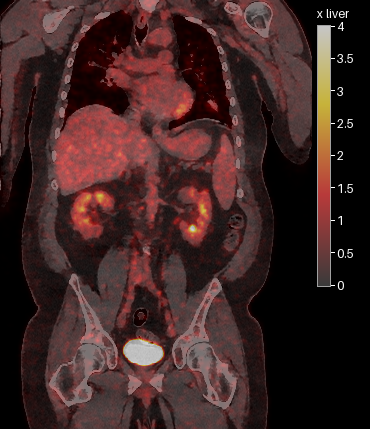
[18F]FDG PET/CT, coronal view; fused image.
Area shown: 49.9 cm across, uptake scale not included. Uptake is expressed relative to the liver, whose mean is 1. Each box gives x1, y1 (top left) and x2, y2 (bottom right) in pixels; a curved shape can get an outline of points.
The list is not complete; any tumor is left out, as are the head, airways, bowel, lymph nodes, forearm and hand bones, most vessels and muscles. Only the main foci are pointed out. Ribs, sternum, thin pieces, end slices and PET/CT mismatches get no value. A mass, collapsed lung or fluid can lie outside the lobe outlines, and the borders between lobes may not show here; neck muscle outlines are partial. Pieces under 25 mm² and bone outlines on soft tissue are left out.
The plane lies in the middle of the trunk.
Left adrenal gland at x1=169 y1=165 x2=174 y2=175. The right adrenal gland is at x1=126 y1=164 x2=132 y2=178. Urinary bladder, x1=126 y1=344 x2=160 y2=364, peak above 4 times the liver's mean, the top of the scale. Left kidney, x1=178 y1=186 x2=210 y2=243, mean uptake 1.4 times the liver's. The right kidney is at x1=70 y1=190 x2=113 y2=239, mean uptake 1.5 times the liver's. The liver is at x1=55 y1=104 x2=132 y2=194 and x1=140 y1=135 x2=153 y2=160 and x1=174 y1=126 x2=182 y2=130, mean uptake on this slice 1.0 times the whole liver's mean. Left lower lobe: outline 207,108 214,110 221,119 203,115 202,117 185,120 174,127 170,125 170,121 181,119 191,109. The right lower lobe is at x1=65 y1=84 x2=126 y2=117, mean uptake 0.2 times the liver's. Right middle lobe, x1=70 y1=71 x2=120 y2=92, mean uptake 0.3 times the liver's. Left upper lobe, x1=173 y1=15 x2=231 y2=123, mean uptake 0.3 times the liver's. Right upper lobe, x1=71 y1=10 x2=131 y2=75, mean uptake 0.3 times the liver's. Spleen x1=212 y1=134 x2=235 y2=209: mean uptake 0.8 times the liver's. The stomach is at x1=160 y1=128 x2=210 y2=159, mean uptake 0.8 times the liver's. The myocardium is at x1=171 y1=80 x2=192 y2=115, mean uptake 1.2 times the liver's. Left atrium, x1=135 y1=76 x2=173 y2=112, mean uptake 0.8 times the liver's. The right atrium is at x1=133 y1=101 x2=142 y2=109. The left ventricle is at x1=172 y1=89 x2=180 y2=107. The aorta is at x1=145 y1=161 x2=158 y2=222 and x1=147 y1=29 x2=170 y2=44, mean uptake 0.9 times the liver's. The left iliac artery is at x1=144 y1=265 x2=157 y2=294 and x1=165 y1=311 x2=171 y2=324. Right iliac artery: x1=121 y1=288 x2=134 y2=313. Left common iliac vein at x1=136 y1=273 x2=145 y2=285. Left iliac vein: x1=167 y1=325 x2=174 y2=337. Right iliac vein at x1=116 y1=314 x2=125 y2=328. Right common iliac vein: x1=129 y1=273 x2=135 y2=289. Inferior vena cava, x1=123 y1=105 x2=143 y2=164 and x1=131 y1=251 x2=139 y2=265, mean uptake 0.8 times the liver's. Portal and splenic vein at x1=206 y1=165 x2=209 y2=169. Pulmonary artery x1=129 y1=50 x2=170 y2=72: mean uptake 0.9 times the liver's. Left gluteus medius, x1=216 y1=294 x2=238 y2=350, mean uptake 0.3 times the liver's. Right gluteus medius x1=48 y1=288 x2=75 y2=365: mean uptake 0.3 times the liver's. Left gluteus minimus outline 211,303 215,303 213,330 224,345 225,352 207,332 206,316: mean uptake 0.2 times the liver's. The right gluteus minimus is at outline 76,299 81,306 84,327 78,342 63,358 77,322, mean uptake 0.3 times the liver's. Left iliopsoas x1=165 y1=258 x2=209 y2=333: mean uptake 0.2 times the liver's. The right iliopsoas is at x1=80 y1=250 x2=126 y2=330, mean uptake 0.2 times the liver's. Left ilium and acetabulum, outline 213,278 218,279 221,290 213,296 205,315 203,325 207,340 194,345 190,349 182,367 175,367 175,364 171,362 172,346 180,334 183,334 189,328, mean uptake 0.4 times the liver's. Left pubic bone, x1=149 y1=373 x2=163 y2=390, mean uptake 0.5 times the liver's. Right ilium and acetabulum, outline 71,274 76,274 80,292 92,308 101,328 115,345 117,351 116,363 112,368 107,367 107,358 102,352 80,343 80,339 85,333 86,325 79,298 69,283, mean uptake 0.4 times the liver's. Right pubic bone at x1=128 y1=374 x2=141 y2=393. Left femur x1=187 y1=343 x2=235 y2=408: mean uptake 0.3 times the liver's. The right femur is at x1=49 y1=344 x2=104 y2=405, mean uptake 0.3 times the liver's. Left humerus x1=243 y1=0 x2=271 y2=37: mean uptake 0.2 times the liver's. Left scapula, x1=224 y1=0 x2=242 y2=14, mean uptake 0.5 times the liver's. Right scapula x1=43 y1=4 x2=72 y2=32: mean uptake 0.4 times the liver's. The vertebra is at x1=140 y1=0 x2=157 y2=8. The right ribs are at x1=94 y1=13 x2=109 y2=19 and x1=80 y1=25 x2=89 y2=32 and x1=71 y1=44 x2=76 y2=50 and x1=68 y1=59 x2=72 y2=67 and x1=65 y1=76 x2=69 y2=83 and x1=62 y1=93 x2=65 y2=99 and x1=60 y1=108 x2=62 y2=117 and x1=54 y1=129 x2=58 y2=138 and x1=51 y1=151 x2=55 y2=160 and x1=51 y1=180 x2=57 y2=189. Left ribs: x1=185 y1=16 x2=200 y2=23 and x1=207 y1=29 x2=215 y2=35 and x1=216 y1=46 x2=222 y2=54 and x1=221 y1=63 x2=226 y2=70 and x1=226 y1=80 x2=229 y2=88 and x1=230 y1=98 x2=234 y2=105 and x1=232 y1=115 x2=236 y2=125 and x1=236 y1=136 x2=240 y2=145 and x1=236 y1=159 x2=238 y2=168 and x1=237 y1=190 x2=242 y2=197.
Increased uptake in or close to the left kidney lies at x1=188 y1=224 x2=199 y2=232 and x1=199 y1=204 x2=206 y2=215; highest among them: peak above 4 times the liver's mean, the top of the scale. On PET there is increased uptake at x1=78 y1=206 x2=83 y2=210, x1=85 y1=195 x2=89 y2=199 and x1=96 y1=194 x2=103 y2=202, in or next to the right kidney (brightest of these: peak uptake 3.0 times the liver's mean). The bladder's area of uptake on PET is larger than its outline on the CT.